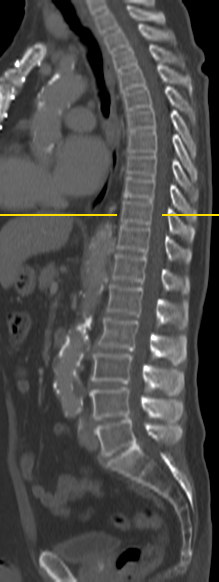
The yellow line on this side view shows where the following axial slice lies.
Level: T10.
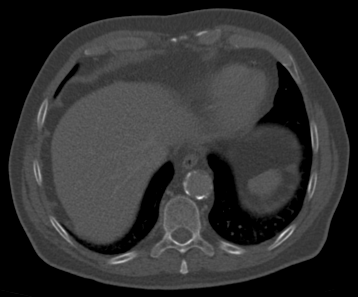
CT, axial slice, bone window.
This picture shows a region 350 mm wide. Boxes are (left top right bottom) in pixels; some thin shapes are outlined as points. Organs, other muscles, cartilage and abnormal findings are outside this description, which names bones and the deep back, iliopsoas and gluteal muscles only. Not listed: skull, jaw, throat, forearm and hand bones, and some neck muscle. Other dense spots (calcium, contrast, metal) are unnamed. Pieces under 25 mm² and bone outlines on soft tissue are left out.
[{"structure": "part of T9", "location": "(181 260 188 273)"}, {"structure": "T10 vertebra", "location": "(150 197 214 256)"}, {"structure": "left 6th rib", "location": "(286 57 300 84)"}, {"structure": "left 7th rib", "location": "(310 123 317 151)"}, {"structure": "left 8th rib", "location": "(307 174 315 199)"}, {"structure": "left 9th rib", "location": "(267 225 294 250)"}, {"structure": "left 10th rib", "location": "(219 242 245 253)"}, {"structure": "right 7th rib", "location": "(38 100 46 128)"}, {"structure": "right 8th rib", "location": "(33 161 41 185)"}, {"structure": "right 9th rib", "location": "(50 217 74 245)"}, {"structure": "right 10th rib", "location": "(109 251 137 262)"}, {"structure": "left deep back muscles", "location": "(189 251 238 271)"}, {"structure": "right deep back muscles", "location": "(129 251 178 271)"}]